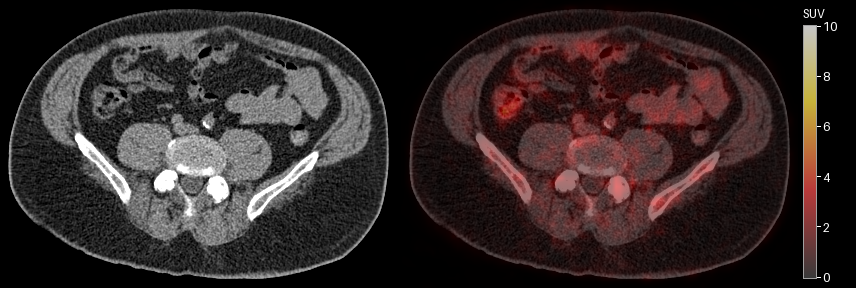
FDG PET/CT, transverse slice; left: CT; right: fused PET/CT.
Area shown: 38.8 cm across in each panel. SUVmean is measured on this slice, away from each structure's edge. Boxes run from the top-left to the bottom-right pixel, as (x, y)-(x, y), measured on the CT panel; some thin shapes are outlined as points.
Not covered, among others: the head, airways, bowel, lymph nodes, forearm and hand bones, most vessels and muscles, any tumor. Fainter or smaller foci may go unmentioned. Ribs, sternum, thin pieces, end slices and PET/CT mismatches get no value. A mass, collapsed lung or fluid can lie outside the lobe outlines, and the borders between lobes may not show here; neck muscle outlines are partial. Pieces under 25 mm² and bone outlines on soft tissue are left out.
Lower abdomen, at the iliac crests.
On this slice:
Left iliac artery: (202, 114)-(215, 129)
Right iliac artery: (171, 114)-(182, 125)
Left common iliac vein: (185, 125)-(198, 133)
Right common iliac vein: (174, 125)-(186, 133)
Left paraspinal muscles: (197, 200)-(244, 244); mean SUV 1.0
Right paraspinal muscles: (131, 185)-(181, 236); mean SUV 1.0
Left gluteus medius: (270, 176)-(312, 210); mean SUV 0.7
Right gluteus medius: (79, 157)-(112, 192); mean SUV 1.0
Left psoas muscle: (222, 130)-(267, 176); mean SUV 1.0
Right psoas muscle: (119, 123)-(169, 167); mean SUV 1.0
Left iliac bone: outline (313, 151) (318, 151) (318, 156) (312, 169) (274, 195) (255, 218) (248, 218) (251, 199) (286, 177); mean SUV 2.2
Right iliac bone: outline (76, 131) (121, 174) (129, 186) (129, 201) (122, 201) (99, 166) (79, 149) (74, 138); mean SUV 1.9
Vertebrae (parts of two levels): (177, 163)-(213, 175) and (154, 170)-(176, 187) and (210, 176)-(227, 198) and (159, 180)-(173, 190) and (208, 185)-(221, 202)